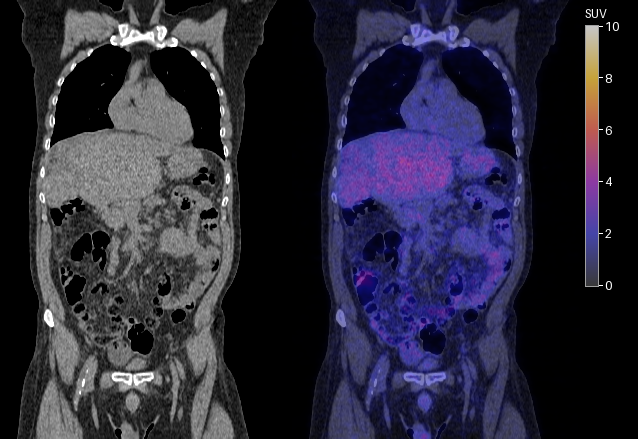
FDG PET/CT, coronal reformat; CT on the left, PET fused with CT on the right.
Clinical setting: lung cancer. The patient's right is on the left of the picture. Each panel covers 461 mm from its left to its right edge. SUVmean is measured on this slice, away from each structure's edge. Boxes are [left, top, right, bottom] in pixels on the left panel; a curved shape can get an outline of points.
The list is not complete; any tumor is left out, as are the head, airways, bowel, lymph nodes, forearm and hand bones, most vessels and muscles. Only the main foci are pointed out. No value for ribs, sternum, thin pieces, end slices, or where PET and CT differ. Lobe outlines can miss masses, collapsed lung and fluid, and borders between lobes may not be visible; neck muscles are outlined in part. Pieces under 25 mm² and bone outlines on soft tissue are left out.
The plane lies in the middle of the trunk.
The urinary bladder is at [126, 360, 145, 370], peak SUV 2.4 in this picture. Liver, [46, 131, 178, 207], SUVmean 2.6. Left lower lobe at [206, 146, 223, 157]. Right middle lobe [51, 94, 113, 143]: SUVmean 0.5, well below the liver. The left upper lobe is at [151, 49, 221, 147], SUVmean 0.4, well below the liver. Right upper lobe, [57, 45, 129, 104], SUVmean 0.5, well below the liver. Pancreas outline 151,195 157,195 160,203 148,209 144,207 138,211 131,211 117,230 107,224 105,218 114,204 120,203 125,199 132,199 134,205 138,208 139,203: SUVmean 1.9, below the liver. Stomach [168, 148, 202, 177]: SUVmean 2.4, similar to the liver. The myocardium is at [147, 99, 194, 142], SUVmean 1.6, below the liver. Right atrium [107, 86, 134, 130]: SUVmean 1.6, below the liver. Left ventricle, [158, 107, 189, 138], SUVmean 1.5, below the liver. Right ventricle, outline 144,90 158,92 159,94 164,92 167,98 156,102 148,109 146,114 148,134 140,134 131,128 135,117 135,109 137,107 145,107 147,104 143,95, SUVmean 1.8, below the liver. Aorta: [128, 64, 139, 102]. Left femoral artery at [176, 360, 183, 378]. Right external iliac or femoral artery, [77, 356, 92, 387], SUVmean 1.6, below the liver. Left femoral vein at [170, 364, 177, 382]. Right femoral vein, [85, 362, 96, 385], SUVmean 1.4, below the liver. Portal and splenic vein at [134, 201, 138, 207]. Pulmonary artery [146, 79, 163, 93]: SUVmean 1.3, below the liver. The left iliopsoas is at [189, 330, 208, 370], SUVmean 0.8. Right iliopsoas [55, 326, 78, 380]: SUVmean 0.9. The left pubic bone is at [134, 371, 153, 385], SUVmean 1.9. Right pubic bone, [111, 371, 131, 384], SUVmean 1.9. Right ilium, [43, 310, 52, 325], SUVmean 1.5. The left clavicle is at [157, 26, 165, 40]. Right clavicle at [118, 24, 127, 37]. Sternum at [123, 30, 159, 46]. Right ribs at [88, 49, 92, 55] and [71, 64, 75, 70] and [58, 79, 63, 85] and [53, 98, 57, 104] and [49, 116, 54, 127] and [46, 139, 49, 149] and [41, 167, 44, 177] and [40, 193, 44, 202]. The left ribs are at [172, 39, 176, 46] and [190, 51, 195, 57] and [210, 73, 213, 80] and [217, 88, 221, 95] and [219, 107, 223, 115] and [219, 128, 224, 136] and [223, 146, 227, 155] and [226, 174, 228, 183] and [222, 197, 227, 205].